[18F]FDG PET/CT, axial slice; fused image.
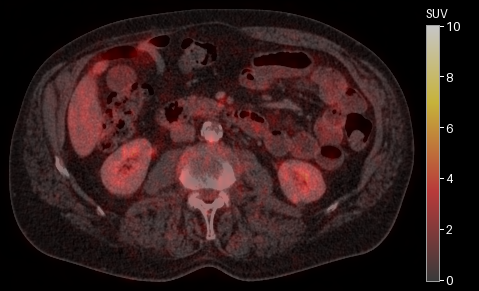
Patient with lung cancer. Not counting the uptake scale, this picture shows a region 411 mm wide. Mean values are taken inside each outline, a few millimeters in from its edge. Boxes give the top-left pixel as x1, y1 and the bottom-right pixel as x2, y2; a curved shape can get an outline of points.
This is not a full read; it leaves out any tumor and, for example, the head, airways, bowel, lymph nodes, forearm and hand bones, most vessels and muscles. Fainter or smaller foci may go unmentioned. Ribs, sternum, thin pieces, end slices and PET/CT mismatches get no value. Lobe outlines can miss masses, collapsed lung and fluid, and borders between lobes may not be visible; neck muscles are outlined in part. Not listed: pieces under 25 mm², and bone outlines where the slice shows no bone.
The slice passes through the abdomen.
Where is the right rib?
At x1=55 y1=157 x2=68 y2=174.
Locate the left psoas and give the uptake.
At x1=240 y1=152 x2=271 y2=196; SUVmean 0.8.
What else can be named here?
Vertebrae (parts of two levels): x1=180 y1=168 x2=234 y2=188 and x1=220 y1=191 x2=230 y2=205 and x1=187 y1=194 x2=196 y2=205 and x1=194 y1=199 x2=222 y2=239
Right kidney: x1=101 y1=139 x2=151 y2=194; SUVmean 2.4
Right deep back muscles: x1=124 y1=211 x2=202 y2=255; SUVmean 0.6
Left rib: x1=328 y1=203 x2=337 y2=210
Gallbladder: x1=106 y1=65 x2=134 y2=91; SUVmean 1.6
Right psoas: x1=144 y1=151 x2=176 y2=193; SUVmean 0.7
Left kidney: x1=278 y1=160 x2=325 y2=202; SUVmean 2.5
Inferior vena cava: x1=171 y1=123 x2=194 y2=141; SUVmean 1.5
Left deep back muscles: x1=217 y1=208 x2=296 y2=256; SUVmean 0.6
Liver: x1=67 y1=74 x2=102 y2=156; SUVmean 2.1
Pancreas: x1=181 y1=95 x2=219 y2=114; SUVmean 1.5
Aorta: x1=201 y1=122 x2=222 y2=141; SUVmean 1.3
Increased uptake in or close to the left kidney lies at x1=303 y1=174 x2=307 y2=179; peak SUV 4.2 in this picture.